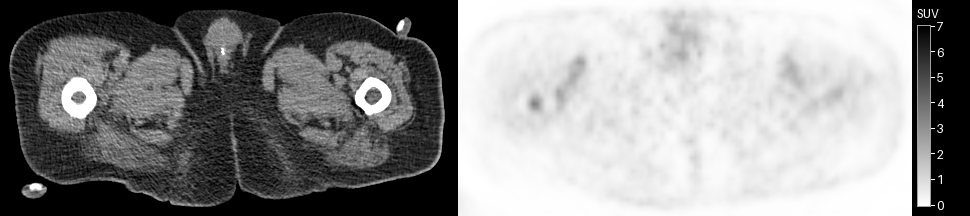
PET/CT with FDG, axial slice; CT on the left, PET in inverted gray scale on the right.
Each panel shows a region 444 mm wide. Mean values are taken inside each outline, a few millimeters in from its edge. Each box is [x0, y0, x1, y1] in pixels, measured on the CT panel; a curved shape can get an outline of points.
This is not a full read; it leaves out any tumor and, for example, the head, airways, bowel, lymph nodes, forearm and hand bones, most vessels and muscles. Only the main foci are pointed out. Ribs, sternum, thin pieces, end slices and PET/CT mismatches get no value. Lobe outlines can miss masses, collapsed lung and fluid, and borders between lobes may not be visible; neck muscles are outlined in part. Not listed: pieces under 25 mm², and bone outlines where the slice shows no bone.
Upper thighs.
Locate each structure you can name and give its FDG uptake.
Left gluteus maximus [330, 128, 383, 164]: SUVmean about 0.4. Right gluteus maximus [87, 128, 160, 167]: SUVmean about 0.5. Left femur [355, 77, 390, 114]: SUVmean about 1.2. Right femur [61, 77, 96, 118]: SUVmean about 1.4.